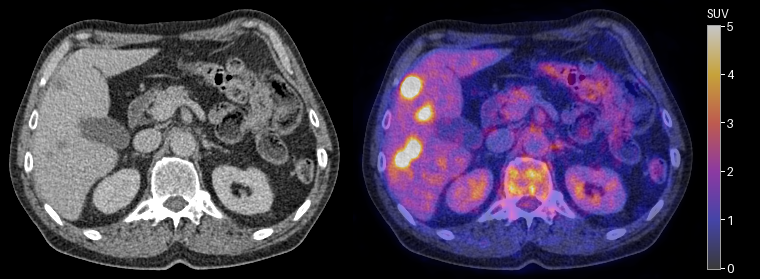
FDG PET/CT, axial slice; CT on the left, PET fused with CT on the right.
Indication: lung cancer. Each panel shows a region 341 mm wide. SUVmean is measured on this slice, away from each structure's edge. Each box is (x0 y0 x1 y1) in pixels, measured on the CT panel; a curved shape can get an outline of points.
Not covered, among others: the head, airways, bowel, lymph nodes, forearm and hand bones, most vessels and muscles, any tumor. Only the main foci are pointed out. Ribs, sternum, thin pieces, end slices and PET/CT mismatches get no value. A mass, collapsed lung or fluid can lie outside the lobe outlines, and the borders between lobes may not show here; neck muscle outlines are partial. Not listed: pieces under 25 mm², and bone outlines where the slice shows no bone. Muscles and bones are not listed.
The slice passes through the abdomen.
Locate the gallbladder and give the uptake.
At (82 118 122 144); SUVmean 1.3.
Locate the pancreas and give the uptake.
At (153 85 190 107); SUVmean 1.9.
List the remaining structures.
Portal and splenic vein: (150 99 204 121); SUVmean 1.7
Left kidney: (213 165 272 214); SUVmean 2.0
Aorta: (171 131 195 157); SUVmean 1.6
Right kidney: (93 168 139 212); SUVmean 2.4
Inferior vena cava: (133 128 161 152); SUVmean 1.1
Right adrenal gland: (133 153 146 157)
Liver: (33 47 159 220); SUVmean 1.9
Left adrenal gland: (202 139 222 149)
There is also increased uptake at (41 138 67 167), (48 76 68 98) and (64 105 78 120) (brightest of these: peak above SUV 5, the top of the scale).